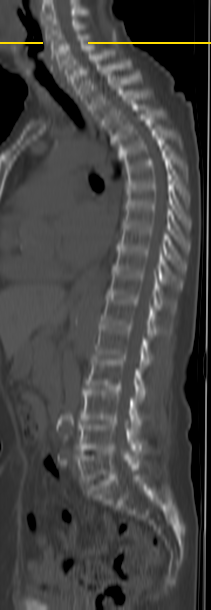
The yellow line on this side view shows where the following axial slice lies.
Level: C4.
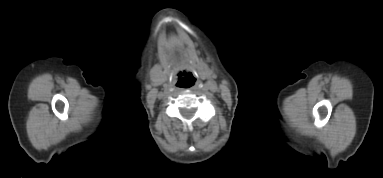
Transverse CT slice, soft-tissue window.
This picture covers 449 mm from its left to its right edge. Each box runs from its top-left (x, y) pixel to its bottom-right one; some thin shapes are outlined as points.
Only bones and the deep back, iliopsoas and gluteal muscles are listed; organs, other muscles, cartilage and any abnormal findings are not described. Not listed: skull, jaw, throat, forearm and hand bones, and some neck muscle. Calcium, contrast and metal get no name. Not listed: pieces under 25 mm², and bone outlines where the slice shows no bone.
C4: (166, 95) to (207, 129). Part of C5: (202, 115) to (209, 120). Left humerus at (313, 99) to (331, 126). Right humerus at (51, 93) to (67, 119).